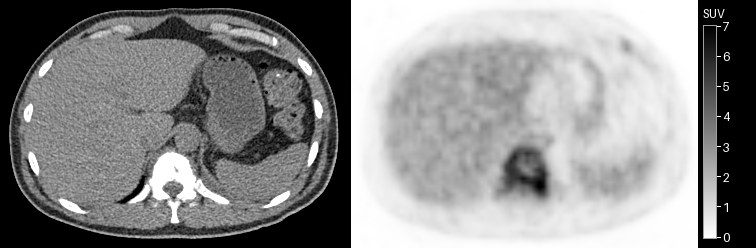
18F-FDG PET/CT, transverse slice; CT on the left, PET in inverted gray scale on the right.
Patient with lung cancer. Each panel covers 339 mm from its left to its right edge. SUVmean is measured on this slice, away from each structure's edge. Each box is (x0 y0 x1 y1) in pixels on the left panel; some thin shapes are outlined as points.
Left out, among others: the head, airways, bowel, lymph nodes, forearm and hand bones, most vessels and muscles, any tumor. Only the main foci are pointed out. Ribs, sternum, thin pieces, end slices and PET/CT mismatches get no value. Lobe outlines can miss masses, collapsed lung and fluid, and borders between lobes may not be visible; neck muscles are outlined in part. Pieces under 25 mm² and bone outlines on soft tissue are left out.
Abdomen.
Liver, (31 37 204 202), SUVmean 2.4. Spleen, (216 143 307 199), SUVmean 2.2. Stomach (202 54 264 151): SUVmean 1.5. The aorta is at (174 125 199 150), SUVmean 2.1. The inferior vena cava is at (144 132 159 148). The left deep back muscles are at (179 202 239 225), SUVmean 0.7. Right deep back muscles (110 203 170 224): SUVmean 0.8. Vertebrae (parts of two levels), (151 153 196 198) and (169 202 179 222), overlapped by the focus. Right ribs at (39 60 52 74) and (25 103 32 119) and (28 152 38 173) and (128 185 150 202) and (59 199 82 211). The left ribs are at (297 59 310 73) and (314 100 321 116) and (310 142 316 164) and (194 180 229 203) and (265 191 289 207).
Focal uptake at the edge of the spine, at (152 147 196 196): peak above SUV 7, the top of the scale. At the edge of a vertebra, degenerative change or muscle can take up FDG; infection, inflammation or a tumor can look the same.